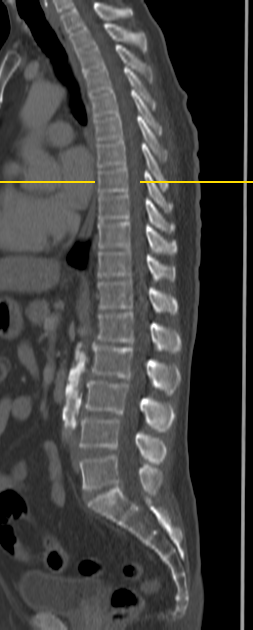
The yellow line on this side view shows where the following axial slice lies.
The slice is at T8.
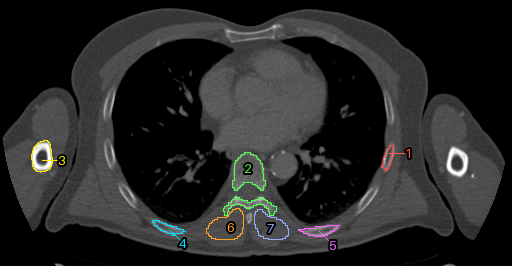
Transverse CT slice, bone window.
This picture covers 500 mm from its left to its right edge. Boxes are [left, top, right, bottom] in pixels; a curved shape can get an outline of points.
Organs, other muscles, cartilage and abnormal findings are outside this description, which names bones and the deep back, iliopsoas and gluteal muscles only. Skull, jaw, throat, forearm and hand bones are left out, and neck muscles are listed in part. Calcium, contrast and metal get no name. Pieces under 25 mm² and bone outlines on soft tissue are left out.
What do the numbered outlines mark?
1: left 6th rib
2: T8 vertebra
3: right humerus
4: right 8th rib
5: left 8th rib
6: right deep back muscles
7: left deep back muscles
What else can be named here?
Part of T7: [246, 212, 251, 222]
Left 5th rib: [385, 92, 393, 124]
Left 7th rib: [354, 186, 377, 216]
Right 5th rib: [103, 89, 114, 121]
Right 6th rib: [104, 140, 116, 170]
Right 7th rib: [120, 183, 136, 208]
Sternum: [230, 28, 273, 41]
Left humerus: [446, 145, 468, 178]